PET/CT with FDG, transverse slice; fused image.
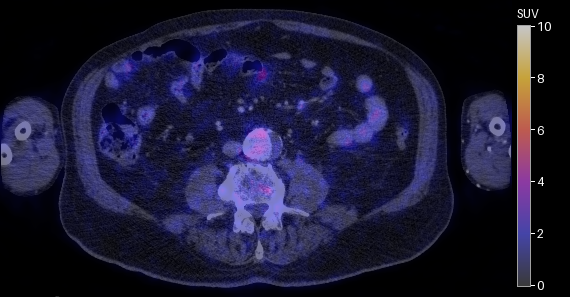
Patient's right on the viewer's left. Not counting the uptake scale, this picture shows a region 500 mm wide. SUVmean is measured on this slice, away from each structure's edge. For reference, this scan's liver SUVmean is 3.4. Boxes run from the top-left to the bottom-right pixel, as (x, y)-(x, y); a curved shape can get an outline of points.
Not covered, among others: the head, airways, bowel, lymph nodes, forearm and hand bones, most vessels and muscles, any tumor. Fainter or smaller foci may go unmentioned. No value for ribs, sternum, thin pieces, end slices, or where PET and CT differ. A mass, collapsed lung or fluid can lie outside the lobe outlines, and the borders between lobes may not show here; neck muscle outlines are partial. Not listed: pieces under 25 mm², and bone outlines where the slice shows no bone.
Abdomen.
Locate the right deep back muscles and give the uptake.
At (189, 227)-(250, 263); SUVmean 0.8.
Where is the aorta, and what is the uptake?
At (243, 129)-(274, 158); SUVmean 2.8, below the liver.
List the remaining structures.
Left psoas: (284, 161)-(325, 208); SUVmean 1.2
Vertebrae (parts of two levels): (218, 164)-(308, 231) and (208, 213)-(220, 218) and (263, 218)-(274, 229) and (241, 219)-(253, 232) and (255, 241)-(262, 258); SUVmean 1.9
Left deep back muscles: (268, 221)-(325, 263); SUVmean 0.9
Right psoas: (188, 166)-(220, 212); SUVmean 1.2
Inferior vena cava: (223, 141)-(240, 155); SUVmean 1.4, below the liver